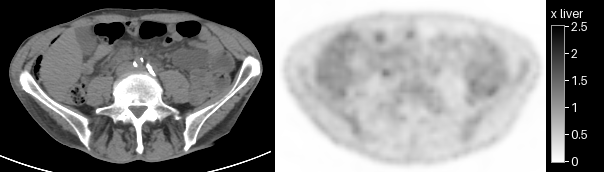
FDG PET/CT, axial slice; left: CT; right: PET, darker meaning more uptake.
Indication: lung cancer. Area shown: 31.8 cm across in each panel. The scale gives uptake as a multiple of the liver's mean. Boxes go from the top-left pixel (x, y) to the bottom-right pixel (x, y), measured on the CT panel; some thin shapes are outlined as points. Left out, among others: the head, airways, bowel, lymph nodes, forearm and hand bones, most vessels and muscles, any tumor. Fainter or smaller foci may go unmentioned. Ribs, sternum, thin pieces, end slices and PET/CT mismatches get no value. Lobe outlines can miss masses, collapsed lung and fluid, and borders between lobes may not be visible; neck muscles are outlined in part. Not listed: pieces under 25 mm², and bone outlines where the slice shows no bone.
Pelvic level.
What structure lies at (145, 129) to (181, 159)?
Left paraspinal muscles, about 0.4 x liver.
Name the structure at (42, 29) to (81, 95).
Liver, here 1.0 times the whole liver's mean.
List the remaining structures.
Vertebra: outline (134, 75) (152, 79) (161, 89) (161, 101) (177, 111) (176, 115) (169, 114) (154, 119) (148, 115) (146, 117) (140, 126) (141, 152) (138, 151) (137, 131) (129, 115) (125, 114) (122, 119) (114, 121) (109, 115) (96, 111) (112, 105) (118, 85); about 0.8 x liver
Left common iliac artery: (146, 64) to (155, 74)
Left gluteus medius: outline (245, 86) (247, 90) (236, 106) (212, 128) (200, 133) (205, 122)
Left iliac bone: outline (249, 56) (258, 62) (258, 74) (252, 76) (205, 119) (195, 141) (185, 149) (187, 118) (226, 95) (236, 83) (243, 63); about 0.7 x liver
Right gluteus medius: (47, 109) to (71, 131)
Left common iliac vein: (137, 67) to (142, 70)
Gallbladder: (76, 31) to (94, 53)
Left psoas muscle: (161, 71) to (188, 101); about 0.3 x liver
Right iliac bone: outline (25, 71) (47, 97) (86, 120) (89, 131) (87, 146) (60, 114) (23, 88) (20, 75); about 0.8 x liver
Right psoas muscle: (85, 76) to (111, 105); about 0.5 x liver
Right common iliac artery: (133, 57) to (142, 66)
Left iliacus muscle: (198, 100) to (212, 108)
Right paraspinal muscles: (93, 125) to (134, 160); about 0.4 x liver